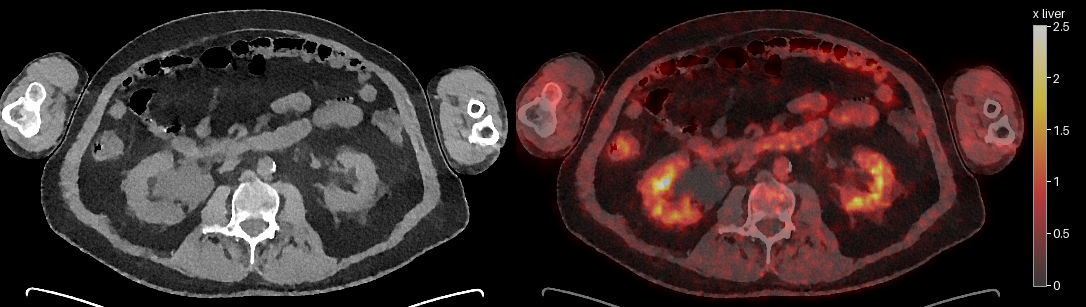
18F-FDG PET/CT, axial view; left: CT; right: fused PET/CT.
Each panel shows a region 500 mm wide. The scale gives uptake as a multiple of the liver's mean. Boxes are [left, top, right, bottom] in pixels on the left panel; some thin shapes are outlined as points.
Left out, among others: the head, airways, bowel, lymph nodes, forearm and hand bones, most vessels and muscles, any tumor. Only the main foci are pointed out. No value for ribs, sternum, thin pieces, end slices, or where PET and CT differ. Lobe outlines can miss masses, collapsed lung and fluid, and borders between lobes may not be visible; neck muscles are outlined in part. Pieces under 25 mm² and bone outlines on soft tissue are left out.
Abdominal level.
| Structure | Location | Uptake |
|---|---|---|
| left kidney | [325, 150, 378, 210] | mean uptake 1.2 times the liver's |
| right kidney | [123, 150, 182, 224] | mean uptake 1.1 times the liver's |
| pancreas | [207, 139, 226, 153] | - |
| aorta | [256, 156, 275, 176] | mean uptake 0.7 times the liver's |
| inferior vena cava | [221, 159, 237, 170] | - |
| left deep back muscles | [260, 237, 331, 281] | mean uptake 0.4 times the liver's |
| right deep back muscles | [175, 238, 247, 279] | mean uptake 0.3 times the liver's |
| left psoas | [281, 185, 303, 225] | mean uptake 0.3 times the liver's |
| right psoas | [203, 188, 228, 222] | mean uptake 0.2 times the liver's |
| vertebra | [226, 179, 280, 265] and [204, 228, 211, 232] | mean uptake 0.6 times the liver's |
On PET there is increased uptake at [139, 177, 154, 188], in or next to the right kidney (peak over 2.5 x liver, where the scale ends).